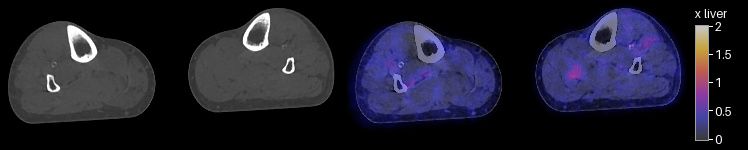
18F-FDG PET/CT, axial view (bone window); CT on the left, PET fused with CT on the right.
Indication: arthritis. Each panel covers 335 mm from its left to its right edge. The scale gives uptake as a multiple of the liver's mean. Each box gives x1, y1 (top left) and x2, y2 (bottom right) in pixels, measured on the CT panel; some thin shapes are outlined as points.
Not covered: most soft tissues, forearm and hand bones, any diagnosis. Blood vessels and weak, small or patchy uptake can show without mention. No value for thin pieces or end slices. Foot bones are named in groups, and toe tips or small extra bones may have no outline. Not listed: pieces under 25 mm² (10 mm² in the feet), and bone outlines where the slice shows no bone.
The slice passes through the lower legs.
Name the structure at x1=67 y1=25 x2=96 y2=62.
Right tibia, mean uptake 0.2 times the liver's.
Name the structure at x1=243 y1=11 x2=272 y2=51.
Left tibia, mean uptake 0.1 times the liver's.
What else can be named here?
Left fibula: x1=282 y1=57 x2=295 y2=74
Right fibula: x1=45 y1=74 x2=60 y2=91